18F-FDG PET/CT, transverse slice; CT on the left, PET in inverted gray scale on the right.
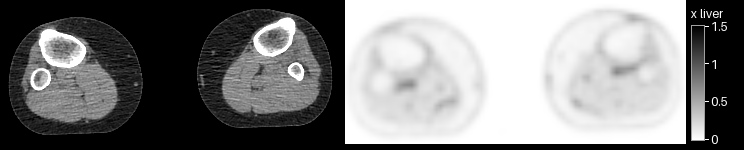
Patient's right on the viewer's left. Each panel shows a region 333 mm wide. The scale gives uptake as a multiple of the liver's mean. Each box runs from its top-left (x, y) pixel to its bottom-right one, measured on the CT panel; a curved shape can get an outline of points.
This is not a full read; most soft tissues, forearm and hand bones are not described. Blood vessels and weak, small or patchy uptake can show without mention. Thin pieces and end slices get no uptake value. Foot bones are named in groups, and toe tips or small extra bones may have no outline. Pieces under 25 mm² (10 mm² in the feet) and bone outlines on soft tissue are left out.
Lower legs.
The left fibula is at (288, 62) to (303, 80), mean uptake 0.2 times the liver's. Right fibula (30, 68) to (50, 90): mean uptake 0.1 times the liver's. The left tibia is at (253, 17) to (295, 56), mean uptake 0.1 times the liver's. The right tibia is at (39, 29) to (85, 67), mean uptake 0.1 times the liver's.